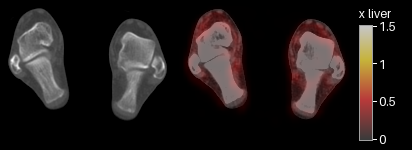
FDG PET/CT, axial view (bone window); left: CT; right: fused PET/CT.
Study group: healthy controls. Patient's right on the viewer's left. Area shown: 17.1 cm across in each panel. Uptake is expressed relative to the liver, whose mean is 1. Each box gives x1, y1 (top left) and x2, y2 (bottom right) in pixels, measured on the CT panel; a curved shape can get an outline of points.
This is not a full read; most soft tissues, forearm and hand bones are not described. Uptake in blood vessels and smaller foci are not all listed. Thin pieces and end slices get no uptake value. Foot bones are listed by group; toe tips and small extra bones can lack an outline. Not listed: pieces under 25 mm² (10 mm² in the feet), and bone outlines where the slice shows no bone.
The slice passes through the ankles or feet.
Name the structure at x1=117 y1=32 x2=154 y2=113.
Left tarsal bones, mean uptake 0.1 times the liver's.
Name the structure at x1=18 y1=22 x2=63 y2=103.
Right tarsal bones, mean uptake 0.1 times the liver's.
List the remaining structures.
Right fibula: x1=10 y1=53 x2=22 y2=72
Left fibula: x1=150 y1=55 x2=164 y2=78; mean uptake 0.1 times the liver's